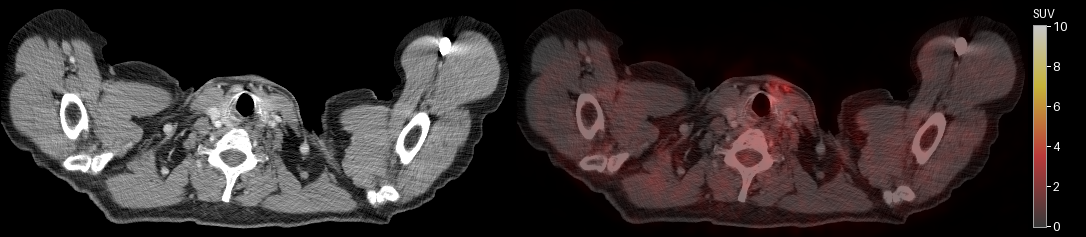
PET/CT with FDG, axial view; CT on the left, PET fused with CT on the right.
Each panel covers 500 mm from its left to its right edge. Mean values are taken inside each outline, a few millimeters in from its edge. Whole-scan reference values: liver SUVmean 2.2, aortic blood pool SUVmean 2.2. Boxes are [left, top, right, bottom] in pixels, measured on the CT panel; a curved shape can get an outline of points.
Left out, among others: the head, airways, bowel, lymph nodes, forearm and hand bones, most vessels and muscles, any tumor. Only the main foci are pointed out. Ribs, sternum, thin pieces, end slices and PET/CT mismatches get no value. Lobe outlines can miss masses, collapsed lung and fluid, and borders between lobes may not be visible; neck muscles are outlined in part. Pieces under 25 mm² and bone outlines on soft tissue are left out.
The slice passes through the lower neck.
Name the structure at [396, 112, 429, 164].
Left humerus, mean SUV 1.2.
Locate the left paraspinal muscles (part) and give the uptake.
At [237, 172, 268, 202]; mean SUV 0.8.
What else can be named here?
Right paraspinal muscles (part): [195, 169, 222, 196]; mean SUV 1.0
Right lobe of the thyroid: [220, 106, 227, 123]
Left clavicle: [368, 192, 375, 202]
Right humerus: [60, 92, 87, 139]; mean SUV 0.8
Right clavicle: [91, 153, 115, 171]
Right scapula: [65, 151, 91, 170]; mean SUV 0.8
Left lobe of the thyroid: [261, 111, 268, 122]
Left scapula: [376, 185, 398, 201]
Cervical vertebrae (parts of two levels): [232, 129, 247, 134] and outline 229,133 248,138 250,151 254,155 267,156 267,160 258,160 251,168 241,171 231,187 230,197 223,200 228,185 226,175 219,166 209,162 207,152 198,152 198,146 216,149 218,141